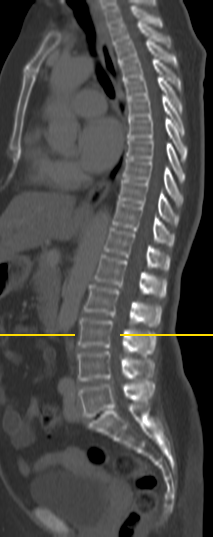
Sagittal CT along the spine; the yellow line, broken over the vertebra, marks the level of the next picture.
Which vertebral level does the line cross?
The slice is at L3.
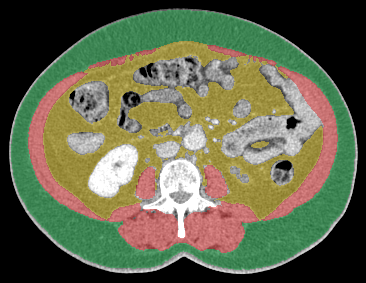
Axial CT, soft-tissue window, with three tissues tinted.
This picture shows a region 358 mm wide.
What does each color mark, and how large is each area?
Green: subcutaneous fat, 217 cm²
Yellow: visceral fat, 184 cm²
Red: skeletal muscle, 113 cm²